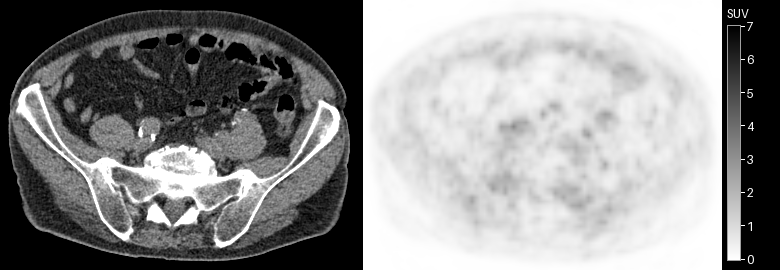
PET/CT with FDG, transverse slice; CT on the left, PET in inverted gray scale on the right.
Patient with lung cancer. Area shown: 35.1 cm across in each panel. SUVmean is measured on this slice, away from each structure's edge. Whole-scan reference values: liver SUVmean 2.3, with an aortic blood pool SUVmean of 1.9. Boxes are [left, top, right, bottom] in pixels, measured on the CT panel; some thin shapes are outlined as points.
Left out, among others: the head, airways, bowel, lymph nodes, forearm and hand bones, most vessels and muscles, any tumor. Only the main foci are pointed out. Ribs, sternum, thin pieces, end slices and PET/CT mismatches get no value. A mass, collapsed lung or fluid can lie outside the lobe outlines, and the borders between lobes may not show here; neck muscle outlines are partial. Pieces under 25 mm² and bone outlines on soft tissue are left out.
The slice passes through the pelvis.
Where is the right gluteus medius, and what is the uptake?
Outline 16,123 25,124 53,157 86,184 91,197 88,207 79,207 41,176 19,143; SUVmean 0.8.
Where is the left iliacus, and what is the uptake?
Outline 309,115 311,123 294,157 279,170 258,173 252,164 285,152; SUVmean 0.8.
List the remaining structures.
Right iliac vein: [133, 138, 151, 151]
Left iliac vein: [198, 137, 226, 160]; SUVmean 1.7, below the liver
Left gluteus maximus: [249, 212, 296, 240]; SUVmean 0.6
Sacrum: [107, 160, 246, 210] and [147, 206, 198, 227]; SUVmean 1.5
Left deep back muscles: [178, 228, 206, 248]; SUVmean 0.6
Left iliac artery: [232, 109, 252, 123]
Left gluteus medius: outline 335,137 342,138 342,153 322,185 291,207 261,219 258,215 270,194 316,160; SUVmean 0.8
Right gluteus maximus: outline 52,194 62,195 97,221 102,226 102,236 90,233 59,208; SUVmean 0.5
Vertebra: [148, 146, 212, 172]; SUVmean 0.7
Right iliopsoas: [50, 111, 134, 159]; SUVmean 0.8
Right ilium: outline 36,82 47,115 67,148 84,162 107,159 104,165 106,178 120,197 130,220 132,231 127,239 116,236 102,222 87,180 78,169 48,145 24,114 18,112 21,91; SUVmean 1.2
Right iliac artery: [138, 118, 159, 137]; SUVmean 2.4, similar to the liver
Left ilium: outline 319,99 338,110 335,135 312,158 267,192 241,236 219,247 214,241 214,225 244,193 247,171 259,179 267,179 286,168 307,138; SUVmean 1.0
Left psoas: [226, 121, 263, 159]; SUVmean 0.9
Right deep back muscles: [135, 223, 166, 245]; SUVmean 0.8